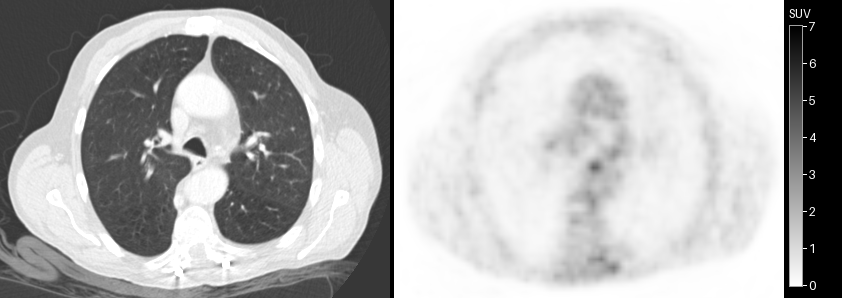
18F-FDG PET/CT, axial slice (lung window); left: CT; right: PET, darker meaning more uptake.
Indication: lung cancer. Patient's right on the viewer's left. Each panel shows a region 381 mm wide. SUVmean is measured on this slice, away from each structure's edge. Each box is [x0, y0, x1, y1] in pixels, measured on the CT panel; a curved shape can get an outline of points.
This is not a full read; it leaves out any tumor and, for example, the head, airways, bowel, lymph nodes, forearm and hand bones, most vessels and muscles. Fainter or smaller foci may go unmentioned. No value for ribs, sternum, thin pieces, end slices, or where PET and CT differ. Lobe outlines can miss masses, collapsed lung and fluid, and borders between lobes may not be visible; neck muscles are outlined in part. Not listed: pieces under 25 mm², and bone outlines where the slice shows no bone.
Thoracic level.
| Structure | Location | Uptake |
|---|---|---|
| left lower lobe | [213, 176, 302, 243] | SUVmean 0.4 |
| right lower lobe | [98, 159, 191, 257] | SUVmean 0.3 |
| left upper lobe | [210, 36, 313, 209] | SUVmean 0.5 |
| right upper lobe | [81, 34, 208, 215] | SUVmean 0.4 |
| aorta | [178, 75, 229, 117] and [186, 167, 226, 203] | SUVmean 1.9 |
| left scapula | outline 340,190 348,194 346,202 334,209 330,224 320,239 302,257 298,257 298,254 308,247 327,225 335,195 | - |
| right scapula | outline 52,190 59,192 63,204 78,228 86,234 93,235 99,241 98,244 76,230 68,213 62,207 48,201 46,196 | - |
| sternum | [186, 16, 217, 33] | - |
| vertebrae (parts of two levels) | [171, 209, 217, 259] and outline 185,251 187,256 185,255 184,258 186,260 203,257 214,260 219,255 220,261 209,260 190,265 184,264 183,266 178,263 171,271 164,271 167,264 176,261 | SUVmean 1.5 |
| right ribs | [95, 58, 116, 83] and [75, 108, 85, 134] and [77, 175, 86, 201] and [101, 235, 122, 255] and outline 173,242 179,247 179,253 176,257 155,268 147,266 149,262 168,251 | - |
| left ribs | [246, 41, 279, 63] and [304, 96, 317, 121] and [314, 136, 322, 163] and [310, 179, 320, 206] and [277, 227, 300, 246] and [214, 238, 239, 254] | - |